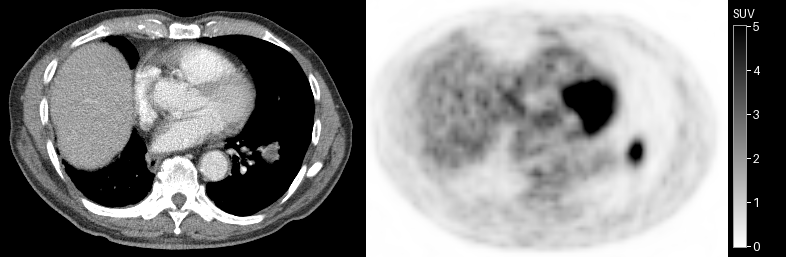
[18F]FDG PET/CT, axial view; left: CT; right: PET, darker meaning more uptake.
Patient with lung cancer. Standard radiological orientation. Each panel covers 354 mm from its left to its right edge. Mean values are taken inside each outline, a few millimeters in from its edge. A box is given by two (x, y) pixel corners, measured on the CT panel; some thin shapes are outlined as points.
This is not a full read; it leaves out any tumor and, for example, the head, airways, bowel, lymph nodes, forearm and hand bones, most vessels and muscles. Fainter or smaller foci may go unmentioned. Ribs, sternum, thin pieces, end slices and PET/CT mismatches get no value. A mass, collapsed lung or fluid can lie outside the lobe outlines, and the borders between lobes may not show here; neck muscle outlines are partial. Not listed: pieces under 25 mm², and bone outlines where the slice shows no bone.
Level of the lung bases and upper abdomen.
Outlined structures:
- Liver: (50, 44)-(131, 167); SUVmean about 2.2
- Left lower lobe: (206, 127)-(311, 215) and (231, 140)-(238, 146); SUVmean about 0.5, well below the liver
- Right lower lobe: (63, 131)-(153, 206); SUVmean about 0.8, well below the liver
- Right middle lobe: (106, 36)-(137, 67)
- Left upper lobe: (201, 36)-(313, 129); SUVmean about 0.4, well below the liver
- Myocardium: (197, 70)-(257, 129); over SUV 5, where the scale ends
- Left atrium: (154, 107)-(222, 150); SUVmean about 2.3, similar to the liver
- Right atrium: (132, 65)-(156, 127); SUVmean about 2.7, above the liver
- Left ventricle: (194, 88)-(240, 121); over SUV 5, where the scale ends
- Right ventricle: (158, 45)-(236, 83); SUVmean about 2.2, similar to the liver
- Aorta: (152, 79)-(193, 110) and (200, 151)-(228, 181); SUVmean about 1.8, below the liver
- Left deep back muscles: (183, 214)-(228, 237); SUVmean about 0.9
- Right deep back muscles: (130, 214)-(173, 233); SUVmean about 1.0
- Left scapula: (307, 163)-(320, 176)
- Sternum: (169, 23)-(198, 38)
- Vertebrae (parts of two levels): outline (178, 156) (196, 170) (194, 201) (208, 214) (209, 220) (197, 210) (183, 207) (187, 196) (180, 190) (169, 198) (173, 206) (164, 206) (151, 218) (143, 217) (164, 197) (160, 176) (164, 161) and (170, 211)-(186, 226); SUVmean about 2.1
- Right ribs: (72, 27)-(105, 46) and (44, 61)-(56, 83) and (40, 101)-(46, 124) and (47, 142)-(63, 178) and outline (156, 183) (160, 195) (140, 215) (104, 215) (93, 212) (83, 201) (110, 210) (125, 210) (147, 199)
- Left ribs: (264, 31)-(290, 50) and (309, 74)-(319, 100) and (312, 121)-(319, 144) and (281, 167)-(305, 203) and outline (200, 188) (208, 201) (220, 211) (238, 218) (260, 216) (260, 220) (253, 223) (229, 223) (215, 218) (198, 200) (196, 195)
There is a focus of increased uptake in the left lung field, in or next to the left lower lobe (peak over SUV 5, where the scale ends), at (261, 140)-(277, 164).